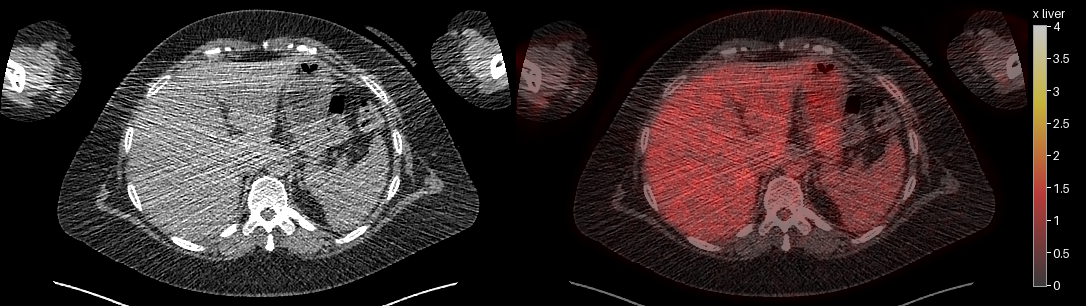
18F-FDG PET/CT, axial slice; left: CT; right: fused PET/CT.
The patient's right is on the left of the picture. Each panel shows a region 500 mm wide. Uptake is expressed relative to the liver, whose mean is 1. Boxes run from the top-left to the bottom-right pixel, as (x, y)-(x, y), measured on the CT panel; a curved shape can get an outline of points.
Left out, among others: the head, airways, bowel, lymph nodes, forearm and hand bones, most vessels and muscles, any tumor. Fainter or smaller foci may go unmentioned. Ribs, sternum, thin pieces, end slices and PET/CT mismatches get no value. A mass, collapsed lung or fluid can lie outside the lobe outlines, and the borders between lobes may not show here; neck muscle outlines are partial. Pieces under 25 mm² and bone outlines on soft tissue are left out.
The slice passes through the abdomen.
On this slice:
- Liver: (130, 56)-(304, 239); here 1.0 times the whole liver's mean
- Spleen: (302, 139)-(387, 228); mean uptake 0.7 times the liver's
- Stomach: (284, 60)-(334, 162); mean uptake 0.9 times the liver's
- Aorta: (265, 154)-(291, 176); mean uptake 0.8 times the liver's
- Inferior vena cava: (238, 160)-(252, 173)
- Left deep back muscles: (275, 229)-(320, 253); mean uptake 0.2 times the liver's
- Right deep back muscles: (220, 229)-(265, 254); mean uptake 0.2 times the liver's
- Left humerus: (490, 54)-(505, 78); mean uptake 0.2 times the liver's
- Right humerus: (6, 60)-(25, 91); mean uptake 0.3 times the liver's
- Vertebrae (parts of two levels): (243, 177)-(294, 234) and (266, 235)-(273, 249); mean uptake 0.6 times the liver's
- Right ribs: (147, 75)-(168, 96) and (124, 127)-(131, 149) and (127, 184)-(140, 209) and (221, 224)-(236, 236) and (172, 237)-(202, 249)
- Left ribs: (363, 77)-(387, 100) and (394, 130)-(400, 152) and (388, 177)-(399, 199) and (288, 208)-(314, 229) and (337, 226)-(365, 242)